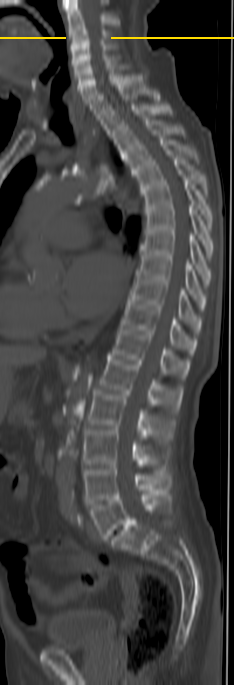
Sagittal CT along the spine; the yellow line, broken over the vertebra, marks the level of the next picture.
The slice is at C3.
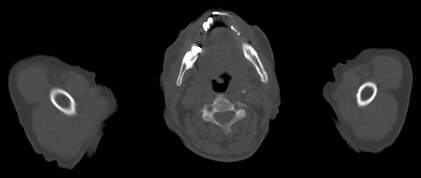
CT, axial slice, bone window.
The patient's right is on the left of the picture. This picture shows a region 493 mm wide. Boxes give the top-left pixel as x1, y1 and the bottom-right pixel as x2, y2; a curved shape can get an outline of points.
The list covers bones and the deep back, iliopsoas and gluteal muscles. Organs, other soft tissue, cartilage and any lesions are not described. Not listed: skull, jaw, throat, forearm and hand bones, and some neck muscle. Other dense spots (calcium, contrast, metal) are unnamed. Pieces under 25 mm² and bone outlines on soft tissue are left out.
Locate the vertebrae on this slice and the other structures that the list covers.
C3 vertebra at x1=199 y1=98 x2=246 y2=133. The left humerus is at x1=356 y1=81 x2=377 y2=106. Right humerus at x1=49 y1=88 x2=75 y2=115.